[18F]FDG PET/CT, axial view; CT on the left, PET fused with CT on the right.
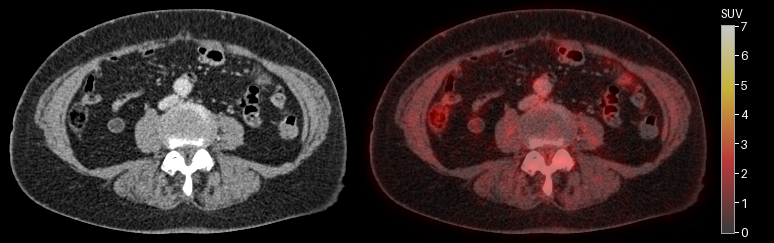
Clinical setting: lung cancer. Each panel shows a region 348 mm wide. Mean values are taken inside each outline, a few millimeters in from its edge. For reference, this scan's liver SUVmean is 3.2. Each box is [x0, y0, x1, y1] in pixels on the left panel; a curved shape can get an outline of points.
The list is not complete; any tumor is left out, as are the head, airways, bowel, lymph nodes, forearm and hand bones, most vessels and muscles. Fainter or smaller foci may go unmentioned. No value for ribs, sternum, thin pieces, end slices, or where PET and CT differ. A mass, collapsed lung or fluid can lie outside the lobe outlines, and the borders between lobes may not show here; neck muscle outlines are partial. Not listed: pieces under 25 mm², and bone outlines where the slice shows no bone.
The slice passes through the abdomen.
[{"structure": "aorta", "location": "[174, 78, 191, 95]", "uptake": "SUVmean about 1.7, below the liver"}, {"structure": "inferior vena cava", "location": "[159, 95, 178, 109]"}, {"structure": "left deep back muscles", "location": "[196, 161, 258, 208]", "uptake": "SUVmean about 0.9"}, {"structure": "right deep back muscles", "location": "[116, 165, 179, 206]", "uptake": "SUVmean about 0.9"}, {"structure": "left psoas", "location": "[219, 116, 242, 148]", "uptake": "SUVmean about 1.3"}, {"structure": "right psoas", "location": "[136, 110, 158, 151]", "uptake": "SUVmean about 1.4"}, {"structure": "vertebrae (parts of two levels)", "location": "[169, 139, 199, 148] and [197, 150, 213, 168] and [162, 152, 178, 171] and outline 196,155 204,161 205,166 194,169 188,175 191,189 186,194 183,189 186,175 179,169 171,174 171,162 179,156 184,166 190,167"}]